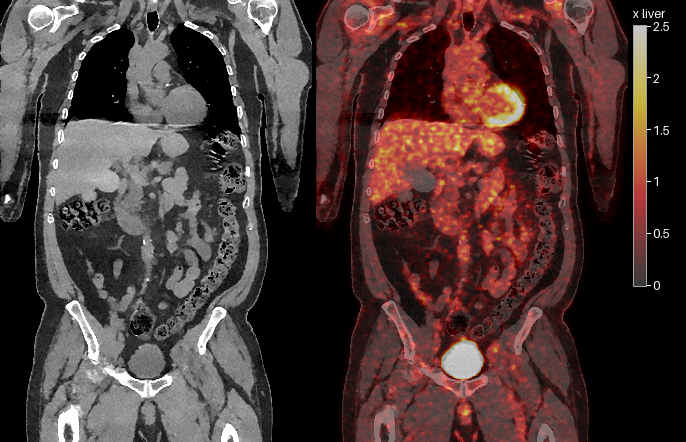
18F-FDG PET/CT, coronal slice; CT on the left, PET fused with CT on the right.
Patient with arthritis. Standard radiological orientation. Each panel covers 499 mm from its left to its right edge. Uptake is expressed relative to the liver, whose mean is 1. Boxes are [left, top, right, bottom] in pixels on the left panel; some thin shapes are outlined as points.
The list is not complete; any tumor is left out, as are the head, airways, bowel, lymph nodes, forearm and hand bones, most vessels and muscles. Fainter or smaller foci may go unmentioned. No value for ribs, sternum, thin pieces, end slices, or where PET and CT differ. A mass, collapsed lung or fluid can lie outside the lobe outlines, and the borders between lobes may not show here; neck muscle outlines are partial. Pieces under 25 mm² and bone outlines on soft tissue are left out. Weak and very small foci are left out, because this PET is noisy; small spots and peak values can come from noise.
The plane lies in the middle of the trunk.
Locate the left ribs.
At [184, 21, 196, 28] and [202, 31, 212, 38] and [218, 47, 225, 54] and [226, 66, 231, 74] and [232, 85, 234, 95] and [237, 106, 241, 118] and [240, 135, 245, 145] and [246, 167, 248, 175] and [243, 199, 248, 208].
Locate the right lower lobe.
At [114, 116, 125, 120] and [82, 116, 92, 116].
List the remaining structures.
Left atrium: [161, 104, 163, 109]
Left ventricle: [161, 90, 199, 123]; mean uptake 1.3 times the liver's
Right humerus: [28, 2, 52, 29] and [6, 196, 8, 199]; mean uptake 0.3 times the liver's
Right middle lobe: [66, 84, 125, 120]; mean uptake 0.3 times the liver's
Left external iliac artery: [174, 343, 179, 349]
Left humerus: [247, 0, 277, 31]; mean uptake 0.2 times the liver's
Right clavicle: [73, 0, 83, 0]
Right acetabulum and pubic bone: outline 108,365 111,365 116,372 125,371 135,380 145,380 146,395 141,396 130,386 119,382 112,375 108,375 102,370 104,366; mean uptake 0.6 times the liver's
Left femur: [221, 422, 238, 441]; mean uptake 0.2 times the liver's
Urinary bladder: [128, 345, 164, 377]; peak above 2.5 times the liver's mean, the top of the scale
Right atrium: [129, 91, 156, 119]; mean uptake 0.9 times the liver's
Myocardium: outline 183,84 192,85 201,92 207,106 206,113 203,119 194,125 169,126 163,118 163,112 169,120 176,124 193,120 199,114 200,102 192,91 183,89 169,93 174,86; mean uptake 2.3 times the liver's
Left ilium: outline 216,306 223,307 225,314 214,326 209,339 205,343 205,350 201,354 197,345 198,340 208,325 213,308; mean uptake 0.4 times the liver's
Right gluteus medius: [45, 321, 70, 377]; mean uptake 0.2 times the liver's
Right upper lobe: [76, 27, 134, 84]; mean uptake 0.2 times the liver's
Right ribs: [107, 24, 119, 31] and [91, 36, 102, 41] and [79, 52, 84, 58] and [72, 71, 76, 80] and [68, 90, 72, 99] and [63, 109, 67, 119] and [57, 131, 62, 143] and [53, 160, 56, 168] and [51, 187, 54, 195] and [48, 214, 52, 222]
Right iliopsoas: [83, 311, 115, 361] and [79, 386, 93, 410]; mean uptake 0.3 times the liver's
Right ilium: outline 73,300 78,301 82,314 95,338 97,345 95,362 88,356 88,345 79,322 65,306 66,303; mean uptake 0.5 times the liver's
Liver: [55, 119, 170, 204]; mean uptake on this slice 1.0 times the whole liver's mean
Right common iliac artery: [143, 283, 145, 287]
Left lower lobe: [205, 121, 239, 135]
Aorta: [136, 42, 167, 86] and [140, 233, 153, 275]; mean uptake 0.9 times the liver's
Left upper lobe: [170, 24, 237, 123]; mean uptake 0.2 times the liver's
Pulmonary artery: [153, 62, 168, 78]; mean uptake 0.8 times the liver's
Left pubic bone: [147, 375, 171, 396]; mean uptake 0.7 times the liver's
Left iliopsoas: [179, 315, 217, 405] and [221, 383, 221, 395]; mean uptake 0.4 times the liver's
Right iliac vein: [117, 333, 123, 355]
Stomach: [160, 132, 188, 156]; mean uptake 1.2 times the liver's
Gallbladder: [83, 192, 90, 198]
Left gluteus medius: [221, 326, 243, 359]; mean uptake 0.2 times the liver's
Right scapula: [49, 1, 76, 30]; mean uptake 0.7 times the liver's
Left scapula: [229, 0, 245, 5]
Pancreas: [123, 179, 142, 213] and [140, 161, 172, 176]; mean uptake 0.7 times the liver's
Right gluteus minimus: [70, 317, 82, 359]; mean uptake 0.2 times the liver's
Left gluteus minimus: [210, 322, 229, 367]; mean uptake 0.2 times the liver's
Left external iliac or femoral vein: [171, 347, 180, 366]
Portal and splenic vein: [121, 160, 146, 184] and [154, 175, 160, 180]; mean uptake 0.8 times the liver's
Right femur: [58, 402, 78, 441] and [86, 368, 97, 380]; mean uptake 0.3 times the liver's
Right iliac artery: [117, 320, 121, 331]